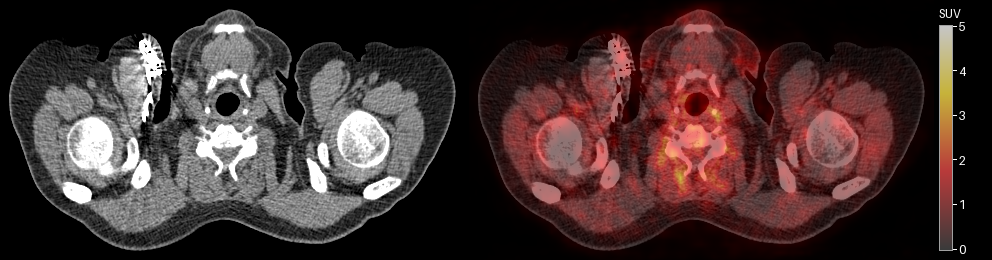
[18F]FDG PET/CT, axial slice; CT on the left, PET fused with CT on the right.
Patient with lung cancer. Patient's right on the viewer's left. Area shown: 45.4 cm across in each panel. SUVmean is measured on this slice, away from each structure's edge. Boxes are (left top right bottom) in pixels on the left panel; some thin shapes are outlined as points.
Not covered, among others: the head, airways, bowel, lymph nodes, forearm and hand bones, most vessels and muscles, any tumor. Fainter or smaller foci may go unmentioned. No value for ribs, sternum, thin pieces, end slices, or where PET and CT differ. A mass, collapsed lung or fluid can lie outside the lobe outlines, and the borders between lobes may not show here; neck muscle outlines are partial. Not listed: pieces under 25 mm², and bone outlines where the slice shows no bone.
Level of the middle cervical spine.
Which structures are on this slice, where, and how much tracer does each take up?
[{"structure": "left deep back muscles (part)", "location": "(240 171 253 189)"}, {"structure": "right deep back muscles (part)", "location": "(197 179 205 186)"}, {"structure": "left clavicle", "location": "(307 159 327 192)", "uptake": "SUVmean 1.1"}, {"structure": "right clavicle", "location": "(130 160 150 188)", "uptake": "SUVmean 1.1"}, {"structure": "left humerus", "location": "(337 111 389 168)", "uptake": "SUVmean 0.8"}, {"structure": "right humerus", "location": "(67 117 112 170)", "uptake": "SUVmean 0.7"}, {"structure": "left scapula", "location": "(364 177 399 199) and (318 144 328 167)", "uptake": "SUVmean 0.8"}, {"structure": "right scapula", "location": "outline 132,140 136,143 138,159 131,173 104,175 95,171 109,160 121,166 127,158 128,145 and (63 182 91 203)", "uptake": "SUVmean 1.0"}, {"structure": "cervical vertebrae (parts of two levels)", "location": "outline 220,125 227,125 237,133 250,127 241,138 246,147 256,145 253,155 242,156 233,167 236,180 232,178 229,164 242,152 245,147 242,144 211,145 211,152 225,168 218,175 216,160 199,155 196,150 199,145 209,146 205,143 211,138 208,133 201,139 197,138 203,135 203,128 213,133 and (248 136 256 141) and (199 142 208 146) and (246 142 255 146)", "uptake": "SUVmean 2.0"}]